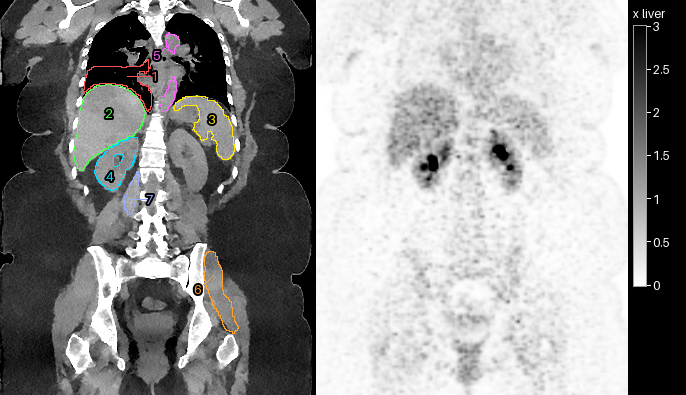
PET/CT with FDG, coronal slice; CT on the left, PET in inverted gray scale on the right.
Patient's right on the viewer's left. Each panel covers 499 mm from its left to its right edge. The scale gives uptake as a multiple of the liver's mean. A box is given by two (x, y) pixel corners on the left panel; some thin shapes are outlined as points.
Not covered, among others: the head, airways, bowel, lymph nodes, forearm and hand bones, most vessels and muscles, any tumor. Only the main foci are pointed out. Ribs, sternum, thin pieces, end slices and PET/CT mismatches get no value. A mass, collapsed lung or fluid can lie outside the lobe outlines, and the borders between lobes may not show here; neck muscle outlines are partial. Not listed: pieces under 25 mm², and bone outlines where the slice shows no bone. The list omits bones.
The plane lies in the middle of the trunk.
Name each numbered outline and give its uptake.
1: right lower lobe, mean uptake 0.3 times the liver's
2: liver, here 1.0 times the whole liver's mean
3: spleen, mean uptake 0.8 times the liver's
4: right kidney, mean uptake 1.6 times the liver's
5: aorta, mean uptake 0.8 times the liver's
6: left gluteus medius, mean uptake 0.2 times the liver's
7: right psoas, mean uptake 0.2 times the liver's
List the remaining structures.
Left kidney: (170, 127)-(207, 189); mean uptake 1.4 times the liver's
Left lower lobe: (174, 66)-(228, 105); mean uptake 0.3 times the liver's
Right middle lobe: (96, 60)-(127, 66) and (86, 66)-(92, 69)
Left upper lobe: (166, 12)-(224, 76); mean uptake 0.3 times the liver's
Right upper lobe: (87, 10)-(148, 65); mean uptake 0.3 times the liver's
Pancreas: (203, 139)-(209, 144)
Stomach: (171, 106)-(192, 120); mean uptake 0.8 times the liver's
Pulmonary artery: (175, 46)-(185, 54)
Left deep back muscles: (179, 224)-(193, 239)
Left gluteus maximus: (229, 282)-(246, 334) and (232, 367)-(243, 394); mean uptake 0.3 times the liver's
Right gluteus maximus: (55, 316)-(62, 330) and (60, 294)-(62, 299)
Right gluteus medius: (57, 254)-(95, 340); mean uptake 0.2 times the liver's
Left gluteus minimus: (212, 312)-(219, 328)
Right gluteus minimus: outline (94, 294) (96, 295) (96, 300) (91, 319) (86, 328) (82, 330) (81, 333) (77, 334) (76, 331) (82, 326) (86, 312) (92, 304)
Left psoas: (167, 174)-(176, 191)
On PET there is increased uptake at (174, 141)-(194, 160) and (190, 164)-(197, 170), in or next to the left kidney (highest among them: peak above 3 times the liver's mean, the top of the scale). Increased uptake in or close to the right kidney lies at (104, 154)-(121, 171), (109, 174)-(114, 180) and (124, 146)-(132, 160); highest among them: peak above 3 times the liver's mean, the top of the scale.